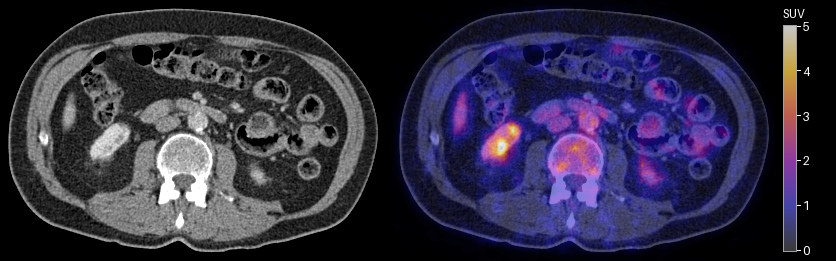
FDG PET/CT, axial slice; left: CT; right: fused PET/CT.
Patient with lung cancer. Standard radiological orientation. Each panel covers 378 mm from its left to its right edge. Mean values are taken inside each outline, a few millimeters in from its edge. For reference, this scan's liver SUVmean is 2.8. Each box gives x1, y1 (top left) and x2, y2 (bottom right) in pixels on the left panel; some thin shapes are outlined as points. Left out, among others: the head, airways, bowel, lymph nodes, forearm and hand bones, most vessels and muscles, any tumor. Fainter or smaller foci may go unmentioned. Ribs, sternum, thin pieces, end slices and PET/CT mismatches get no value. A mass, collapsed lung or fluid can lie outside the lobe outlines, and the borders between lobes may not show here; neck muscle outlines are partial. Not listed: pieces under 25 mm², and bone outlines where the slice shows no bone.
The slice passes through the abdomen.
| Structure | Location | Uptake |
|---|---|---|
| left kidney | x1=252 y1=168 x2=263 y2=181 | - |
| right kidney | x1=90 y1=124 x2=129 y2=160 | SUVmean 3.4, above the liver |
| liver | x1=62 y1=95 x2=75 y2=127 | - |
| aorta | x1=187 y1=113 x2=208 y2=129 | SUVmean 2.2, below the liver |
| inferior vena cava | x1=156 y1=116 x2=180 y2=131 | SUVmean 1.8, below the liver |
| left deep back muscles | x1=189 y1=198 x2=268 y2=237 | SUVmean 0.6 |
| right deep back muscles | x1=95 y1=193 x2=174 y2=232 | SUVmean 0.6 |
| left psoas | x1=216 y1=145 x2=234 y2=187 | SUVmean 0.6 |
| right psoas | x1=135 y1=141 x2=154 y2=183 | SUVmean 0.6 |
| vertebrae (parts of two levels) | x1=158 y1=135 x2=211 y2=206 and x1=167 y1=188 x2=178 y2=200 and x1=187 y1=192 x2=197 y2=203 and x1=176 y1=215 x2=183 y2=226 | SUVmean 2.2 |
| right rib | x1=39 y1=133 x2=47 y2=143 | - |
Increased uptake in or close to the right kidney lies at x1=106 y1=140 x2=114 y2=153; peak above SUV 5, the top of the scale.